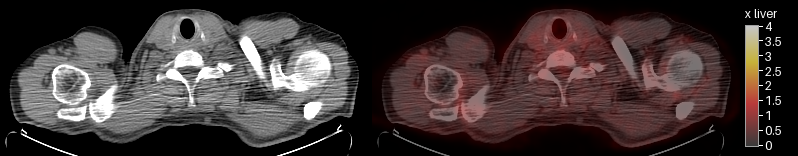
18F-FDG PET/CT, axial slice; CT on the left, PET fused with CT on the right.
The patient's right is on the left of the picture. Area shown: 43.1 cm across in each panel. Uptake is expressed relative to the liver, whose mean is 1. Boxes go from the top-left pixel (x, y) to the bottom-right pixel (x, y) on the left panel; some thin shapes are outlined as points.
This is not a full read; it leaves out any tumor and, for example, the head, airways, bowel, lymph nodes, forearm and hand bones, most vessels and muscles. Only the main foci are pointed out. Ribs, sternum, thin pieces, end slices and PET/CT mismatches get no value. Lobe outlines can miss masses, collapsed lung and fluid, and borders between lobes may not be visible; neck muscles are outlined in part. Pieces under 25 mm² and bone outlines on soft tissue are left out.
Level of the thoracic inlet.
[{"structure": "left deep back muscles", "location": "(197, 82) to (220, 107)", "uptake": "mean uptake 0.4 times the liver's"}, {"structure": "right deep back muscles", "location": "(160, 83) to (183, 105)", "uptake": "mean uptake 0.3 times the liver's"}, {"structure": "left clavicle", "location": "outline (244, 38) (250, 41) (258, 55) (263, 77) (259, 76) (246, 55) (241, 42)"}, {"structure": "right clavicle", "location": "(89, 87) to (114, 121)"}, {"structure": "left humerus", "location": "(294, 50) to (330, 88)", "uptake": "mean uptake 0.1 times the liver's"}, {"structure": "right humerus", "location": "(52, 64) to (89, 105)", "uptake": "mean uptake 0.3 times the liver's"}, {"structure": "left scapula", "location": "(271, 65) to (309, 91) and (304, 101) to (322, 118)", "uptake": "mean uptake 0.3 times the liver's"}, {"structure": "right scapula", "location": "(58, 102) to (86, 120)", "uptake": "mean uptake 0.2 times the liver's"}, {"structure": "vertebrae (parts of two levels)", "location": "(161, 51) to (201, 68) and (199, 67) to (222, 77) and (167, 71) to (192, 102) and (157, 74) to (166, 80) and (196, 75) to (203, 80)", "uptake": "mean uptake 0.7 times the liver's"}, {"structure": "left rib", "location": "(219, 64) to (231, 70)"}]